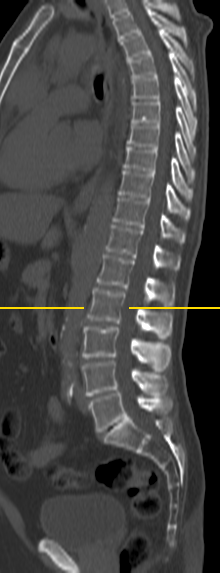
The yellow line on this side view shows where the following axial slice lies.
The line runs through the body of L2.
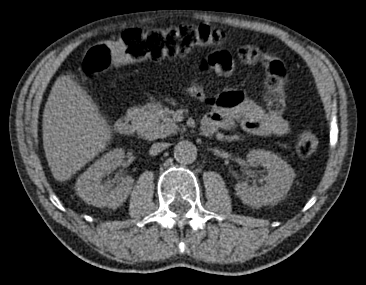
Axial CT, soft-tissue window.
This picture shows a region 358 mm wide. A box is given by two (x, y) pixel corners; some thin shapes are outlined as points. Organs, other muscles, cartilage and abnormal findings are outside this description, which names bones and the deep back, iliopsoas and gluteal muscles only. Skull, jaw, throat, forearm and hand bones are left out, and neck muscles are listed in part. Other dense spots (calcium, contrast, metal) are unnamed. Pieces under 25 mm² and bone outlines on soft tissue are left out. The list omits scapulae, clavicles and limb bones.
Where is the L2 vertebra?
Outline (173, 167) (193, 173) (201, 208) (221, 216) (221, 220) (207, 218) (201, 228) (192, 217) (185, 215) (193, 206) (182, 197) (173, 198) (167, 204) (167, 209) (175, 215) (167, 218) (166, 225) (158, 220) (137, 225) (161, 206) (157, 182) (162, 173).
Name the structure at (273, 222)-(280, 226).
Left 12th rib.
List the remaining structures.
Right 12th rib: (84, 215)-(90, 220)
Left 11th rib: (304, 196)-(315, 209)
Right deep back muscles: (95, 226)-(178, 258)
Part of L1: (168, 219)-(173, 226)
Left psoas: (204, 172)-(232, 208)
Left 10th rib: (330, 119)-(337, 143)
Left deep back muscles: (187, 222)-(265, 263)
Right psoas: (129, 176)-(153, 213)
Right 11th rib: (50, 195)-(63, 209)